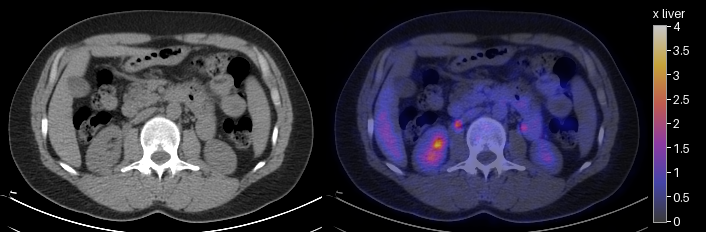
18F-FDG PET/CT, transverse slice; left: CT; right: fused PET/CT.
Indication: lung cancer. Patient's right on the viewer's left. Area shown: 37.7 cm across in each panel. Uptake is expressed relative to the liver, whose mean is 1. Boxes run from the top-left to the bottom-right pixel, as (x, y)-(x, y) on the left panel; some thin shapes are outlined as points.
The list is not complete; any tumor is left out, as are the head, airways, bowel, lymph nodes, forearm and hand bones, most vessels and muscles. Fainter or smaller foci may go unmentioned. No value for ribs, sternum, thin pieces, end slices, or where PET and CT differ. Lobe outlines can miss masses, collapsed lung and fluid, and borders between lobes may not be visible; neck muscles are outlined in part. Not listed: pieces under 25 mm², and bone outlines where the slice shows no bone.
Abdomen.
The gallbladder is at (68, 76)-(88, 96), mean uptake 0.3 times the liver's. Left kidney at (205, 139)-(236, 173). Right kidney (87, 125)-(120, 169): mean uptake 1.3 times the liver's. The liver is at (48, 50)-(88, 166) and (92, 46)-(150, 56), mean uptake on this slice 0.8 times the whole liver's mean. Pancreas, (128, 84)-(157, 106), mean uptake 0.5 times the liver's. Spleen: (247, 79)-(269, 155). The stomach is at (124, 47)-(186, 72), mean uptake 0.2 times the liver's. The aorta is at (166, 102)-(181, 118), mean uptake 0.7 times the liver's. The inferior vena cava is at (138, 108)-(151, 118). Left deep back muscles, (164, 171)-(233, 209), mean uptake 0.2 times the liver's. The right deep back muscles are at (84, 173)-(155, 208), mean uptake 0.3 times the liver's. Left psoas, (181, 131)-(198, 158), mean uptake 0.2 times the liver's. Right psoas, (124, 131)-(138, 159), mean uptake 0.4 times the liver's. Vertebra outline (155, 118) (163, 118) (174, 124) (178, 132) (175, 151) (177, 158) (198, 169) (183, 168) (174, 172) (167, 166) (159, 178) (157, 171) (151, 166) (145, 173) (134, 167) (122, 171) (143, 157) (141, 133) (144, 126): mean uptake 0.7 times the liver's. Right ribs at (42, 120)-(46, 134) and (60, 164)-(75, 173). Left ribs: (273, 128)-(277, 142) and (254, 162)-(263, 170).
Increased uptake in or close to the right kidney lies at (103, 154)-(107, 159) and (107, 138)-(116, 149); brightest of these: peak uptake 3.3 times the liver's mean.